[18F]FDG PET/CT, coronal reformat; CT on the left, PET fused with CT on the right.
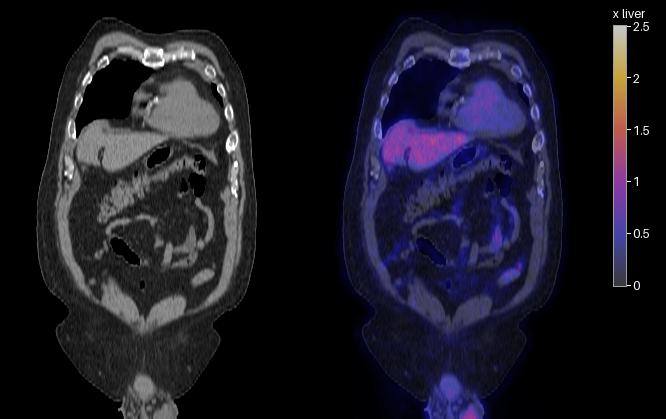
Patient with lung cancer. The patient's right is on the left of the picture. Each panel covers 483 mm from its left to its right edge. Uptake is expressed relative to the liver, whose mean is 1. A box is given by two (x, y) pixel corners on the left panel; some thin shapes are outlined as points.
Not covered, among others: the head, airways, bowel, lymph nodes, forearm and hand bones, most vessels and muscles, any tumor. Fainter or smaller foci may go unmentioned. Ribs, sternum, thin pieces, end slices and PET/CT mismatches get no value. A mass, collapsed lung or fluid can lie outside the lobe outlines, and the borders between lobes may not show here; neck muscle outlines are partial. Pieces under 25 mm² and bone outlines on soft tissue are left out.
The plane lies in the front part of the trunk.
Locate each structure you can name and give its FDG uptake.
| Structure | Location | Uptake |
|---|---|---|
| liver | (77, 119)-(166, 171) | mean uptake on this slice 0.9 times the whole liver's mean |
| right middle lobe | (76, 81)-(136, 133) | mean uptake 0.1 times the liver's |
| left upper lobe | (212, 84)-(221, 102) | - |
| right upper lobe | (93, 63)-(151, 83) | mean uptake 0.2 times the liver's |
| stomach | (146, 147)-(172, 171) | mean uptake 0.4 times the liver's |
| myocardium | (189, 103)-(218, 133) | - |
| left ventricle | (202, 116)-(211, 127) | - |
| right ventricle | (147, 78)-(200, 137) | mean uptake 0.5 times the liver's |
| sternum | (143, 47)-(165, 68) | - |
| right ribs | (99, 59)-(101, 65) and (83, 75)-(90, 83) and (75, 97)-(82, 105) and (68, 122)-(75, 137) | - |
| left ribs | (205, 69)-(215, 74) and (217, 84)-(224, 96) and (225, 106)-(232, 118) and (227, 131)-(237, 146) | - |